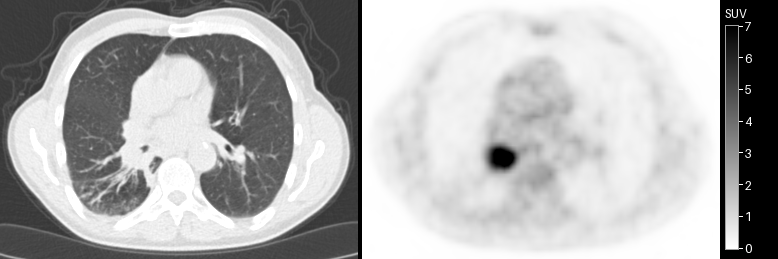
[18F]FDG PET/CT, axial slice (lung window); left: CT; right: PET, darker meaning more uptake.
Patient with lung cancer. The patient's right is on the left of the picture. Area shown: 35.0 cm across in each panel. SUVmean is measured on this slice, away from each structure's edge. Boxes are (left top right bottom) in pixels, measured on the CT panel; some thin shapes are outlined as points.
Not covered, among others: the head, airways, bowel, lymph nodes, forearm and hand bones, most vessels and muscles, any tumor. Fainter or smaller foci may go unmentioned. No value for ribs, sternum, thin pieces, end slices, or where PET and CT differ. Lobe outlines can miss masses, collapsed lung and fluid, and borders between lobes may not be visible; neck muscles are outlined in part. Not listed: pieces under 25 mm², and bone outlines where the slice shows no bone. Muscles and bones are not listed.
The slice passes through the chest.
On this slice:
Left lower lobe: (199 125 292 218); SUVmean 0.5
Right lower lobe: (62 113 121 184) and outline 156,157 160,157 160,164 151,177 142,181 149,192 131,212 105,218 88,210 76,195 75,191 92,196 114,187 121,192 135,183 137,176 147,171; SUVmean 0.7
Right middle lobe: (68 103 129 152); SUVmean 0.4
Left upper lobe: (165 34 292 142); SUVmean 0.5
Right upper lobe: (65 34 169 112); SUVmean 0.4
Left atrium: (155 109 198 145); SUVmean 1.6
Aorta: (135 79 172 113) and (188 143 215 170); SUVmean 1.5
Junction of the right ventricular outflow tract and the main pulmonary artery: (168 59 200 93); SUVmean 1.5
Pulmonary artery: (128 136 140 147)
There is a focus of increased uptake in the chest, right of the midline, next to the right lower lobe and the pulmonary artery (peak above SUV 7, the top of the scale), at (123 145 158 172).